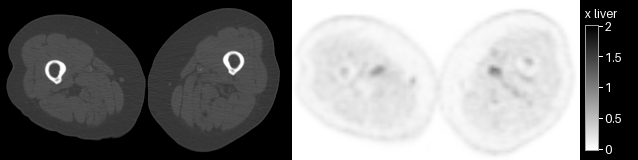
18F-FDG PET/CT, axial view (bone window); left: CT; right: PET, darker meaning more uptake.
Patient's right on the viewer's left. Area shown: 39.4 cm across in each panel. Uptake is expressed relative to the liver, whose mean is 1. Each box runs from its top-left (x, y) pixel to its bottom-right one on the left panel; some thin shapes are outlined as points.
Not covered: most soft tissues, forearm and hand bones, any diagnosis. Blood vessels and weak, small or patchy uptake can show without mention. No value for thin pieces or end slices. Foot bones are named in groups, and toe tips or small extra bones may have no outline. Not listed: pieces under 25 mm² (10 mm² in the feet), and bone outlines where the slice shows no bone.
Thigh level.
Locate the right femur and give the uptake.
At (44, 59) to (66, 84); mean uptake 0.2 times the liver's.
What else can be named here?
Left femur: (222, 50) to (244, 75); mean uptake 0.2 times the liver's